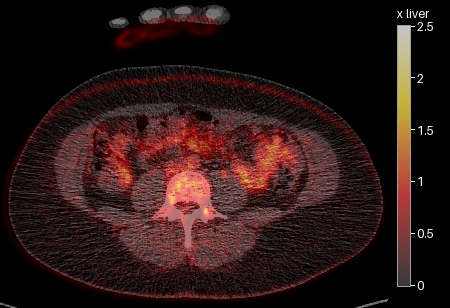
18F-FDG PET/CT, transverse slice; PET fused with CT.
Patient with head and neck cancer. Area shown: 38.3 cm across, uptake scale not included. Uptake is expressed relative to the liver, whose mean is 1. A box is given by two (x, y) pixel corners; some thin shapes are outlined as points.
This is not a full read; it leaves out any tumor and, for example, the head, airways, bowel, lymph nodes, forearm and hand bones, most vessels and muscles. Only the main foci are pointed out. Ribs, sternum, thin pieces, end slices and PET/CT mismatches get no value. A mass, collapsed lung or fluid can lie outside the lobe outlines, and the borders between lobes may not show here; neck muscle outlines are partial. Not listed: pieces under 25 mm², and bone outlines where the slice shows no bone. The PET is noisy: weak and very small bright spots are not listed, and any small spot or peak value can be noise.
Abdomen.
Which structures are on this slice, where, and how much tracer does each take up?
Right kidney at (96, 168)-(130, 193). The aorta is at (185, 155)-(198, 167). Left deep back muscles (194, 222)-(251, 265): mean uptake 0.3 times the liver's. Right deep back muscles (121, 222)-(183, 264): mean uptake 0.3 times the liver's. Left psoas, (212, 171)-(245, 210), mean uptake 0.2 times the liver's. Right psoas, (131, 169)-(165, 210), mean uptake 0.3 times the liver's. The vertebra is at outline (186, 171) (196, 172) (206, 179) (211, 206) (225, 216) (206, 220) (195, 216) (187, 247) (183, 221) (179, 217) (170, 220) (168, 216) (154, 215) (166, 200) (171, 178), mean uptake 1.0 times the liver's.